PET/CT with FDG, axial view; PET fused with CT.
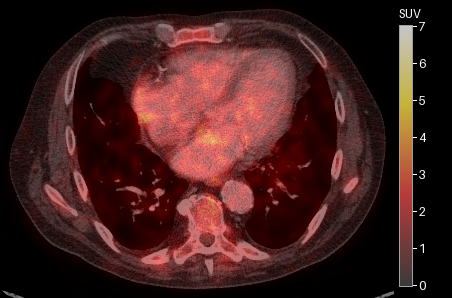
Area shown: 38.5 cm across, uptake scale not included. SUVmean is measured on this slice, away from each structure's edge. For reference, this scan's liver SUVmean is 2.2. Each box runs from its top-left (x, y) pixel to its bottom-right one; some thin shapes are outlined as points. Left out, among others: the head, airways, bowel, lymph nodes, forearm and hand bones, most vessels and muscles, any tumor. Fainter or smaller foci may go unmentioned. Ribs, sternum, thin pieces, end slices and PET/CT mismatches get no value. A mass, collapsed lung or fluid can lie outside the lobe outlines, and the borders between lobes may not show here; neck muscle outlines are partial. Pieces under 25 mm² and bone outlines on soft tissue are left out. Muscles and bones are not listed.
The slice passes through the chest.
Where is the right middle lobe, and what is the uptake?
At (72, 60) to (136, 147); SUVmean 0.6, well below the liver.
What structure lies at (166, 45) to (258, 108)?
Right ventricle, SUVmean 1.8, below the liver.
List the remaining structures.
Myocardium: outline (263, 48) (284, 49) (292, 55) (296, 66) (296, 91) (292, 110) (279, 133) (261, 150) (246, 151) (245, 146) (269, 127) (282, 104) (288, 81) (282, 58) (275, 54) (263, 56) (242, 78) (230, 101) (214, 108) (208, 116) (205, 106) (229, 72); SUVmean 1.4, below the liver
Left atrium: (174, 123) to (242, 176); SUVmean 2.4, similar to the liver
Right atrium: (133, 80) to (199, 145); SUVmean 2.1, similar to the liver
Left lower lobe: (245, 137) to (335, 248); SUVmean 1.0, below the liver
Right lower lobe: (79, 141) to (185, 251); SUVmean 0.9, below the liver
Left upper lobe: (277, 69) to (335, 147); SUVmean 0.8, well below the liver
Aorta: (220, 180) to (253, 213); SUVmean 1.7, below the liver
Left ventricle: (208, 55) to (287, 147); SUVmean 1.9, similar to the liver